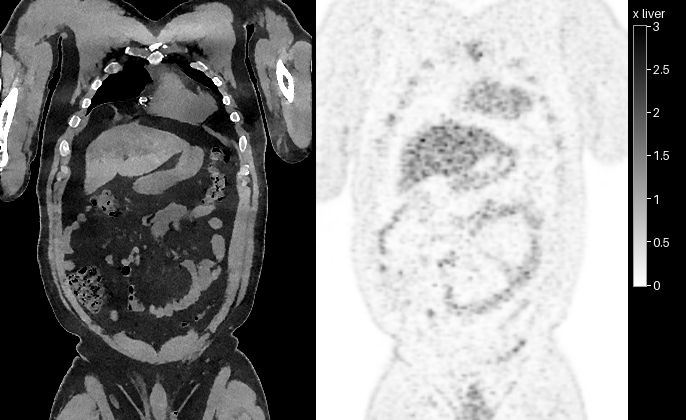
PET/CT with FDG, coronal slice; CT on the left, PET in inverted gray scale on the right.
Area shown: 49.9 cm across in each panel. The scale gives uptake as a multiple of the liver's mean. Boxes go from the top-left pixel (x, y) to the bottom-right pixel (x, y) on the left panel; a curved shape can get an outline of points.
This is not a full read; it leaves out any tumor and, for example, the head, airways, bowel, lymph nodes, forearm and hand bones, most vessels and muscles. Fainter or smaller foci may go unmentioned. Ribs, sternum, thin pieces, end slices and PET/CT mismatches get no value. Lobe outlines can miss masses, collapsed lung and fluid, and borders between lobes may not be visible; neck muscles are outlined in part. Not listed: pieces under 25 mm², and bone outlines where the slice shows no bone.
The plane lies in the front part of the trunk.
| Structure | Location | Uptake |
|---|---|---|
| liver | (83, 124) to (189, 193) | mean uptake on this slice 1.1 times the whole liver's mean |
| right middle lobe | (87, 80) to (142, 111) | mean uptake 0.1 times the liver's |
| left upper lobe | outline (178, 60) (188, 60) (192, 66) (204, 71) (215, 82) (221, 94) (203, 81) (193, 78) (183, 66) (177, 63) | - |
| right upper lobe | (104, 60) to (146, 81) | mean uptake 0.2 times the liver's |
| stomach | (133, 145) to (204, 193) | mean uptake 0.7 times the liver's |
| myocardium | (200, 96) to (213, 113) | - |
| right ventricle | (150, 74) to (206, 123) | mean uptake 0.7 times the liver's |
| left humerus | (276, 56) to (291, 100) | mean uptake 0.2 times the liver's |
| right humerus | (0, 81) to (18, 164) | mean uptake 0.2 times the liver's |
| sternum | (147, 41) to (161, 63) | - |
| right ribs | (126, 46) to (128, 53) and (104, 62) to (116, 69) and (92, 80) to (100, 89) and (82, 99) to (90, 106) and (69, 115) to (79, 126) and (60, 141) to (67, 155) | - |
| left ribs | (198, 61) to (206, 68) and (213, 77) to (220, 85) and (223, 96) to (229, 104) and (230, 112) to (238, 121) and (239, 136) to (246, 150) | - |